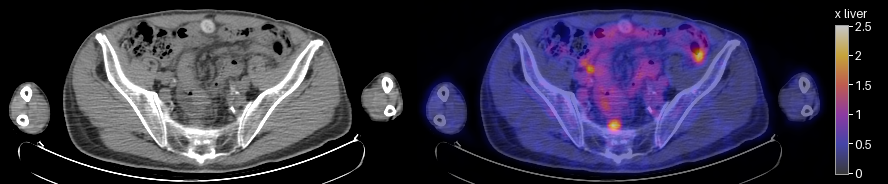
[18F]FDG PET/CT, axial view; left: CT; right: fused PET/CT.
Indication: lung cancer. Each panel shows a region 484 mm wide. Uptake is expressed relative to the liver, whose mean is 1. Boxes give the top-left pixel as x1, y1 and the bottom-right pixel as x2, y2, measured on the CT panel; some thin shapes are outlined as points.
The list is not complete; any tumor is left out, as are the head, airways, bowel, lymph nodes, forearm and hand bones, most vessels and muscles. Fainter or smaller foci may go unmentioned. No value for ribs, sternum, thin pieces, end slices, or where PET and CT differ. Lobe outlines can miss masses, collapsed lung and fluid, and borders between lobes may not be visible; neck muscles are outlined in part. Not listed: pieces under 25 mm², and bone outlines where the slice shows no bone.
Pelvis.
The left iliac artery is at x1=242 y1=76 x2=248 y2=80. Right iliac artery: x1=156 y1=72 x2=162 y2=78. The left iliac vein is at x1=236 y1=81 x2=248 y2=92. Right iliac vein at x1=160 y1=73 x2=170 y2=84. Right deep back muscles at x1=173 y1=153 x2=192 y2=161. The left gluteus maximus is at outline 326,113 325,119 318,126 300,138 250,159 239,159 243,152 268,134, mean uptake 0.3 times the liver's. Right gluteus maximus, x1=101 y1=126 x2=167 y2=160, mean uptake 0.4 times the liver's. Left gluteus medius, outline 327,62 332,64 335,72 335,96 328,110 267,129 266,124 274,115 313,85, mean uptake 0.3 times the liver's. The right gluteus medius is at x1=74 y1=58 x2=139 y2=129, mean uptake 0.4 times the liver's. Left gluteus minimus, outline 318,51 323,53 325,61 315,79 301,94 283,103 285,97 307,75 312,58, mean uptake 0.3 times the liver's. Right gluteus minimus outline 92,47 98,50 105,75 124,101 113,97 94,77 89,64 89,51: mean uptake 0.4 times the liver's. Left iliopsoas outline 303,45 303,50 286,75 275,86 261,89 249,77 248,65 251,59 259,57 269,69 274,69 291,58: mean uptake 0.3 times the liver's. The right iliopsoas is at x1=116 y1=49 x2=155 y2=87, mean uptake 0.3 times the liver's. Left ilium outline 315,40 322,43 314,51 300,83 273,108 251,140 242,146 240,128 250,104 261,93 281,82 299,56: mean uptake 0.5 times the liver's. Right ilium, outline 99,33 105,36 111,46 123,75 135,85 152,92 153,103 165,130 164,138 159,143 148,132 126,98 110,82 102,47 96,38, mean uptake 0.5 times the liver's. Sacrum, outline 155,96 165,106 171,120 186,128 199,130 221,130 234,123 249,105 239,128 239,145 228,154 207,157 202,162 168,149 165,144 166,129 154,100, mean uptake 0.5 times the liver's.
Further areas of uptake in the abdomen or pelvis: x1=279 y1=52 x2=284 y2=58 and x1=194 y1=123 x2=200 y2=126; brightest of these: peak uptake 2.3 times the liver's mean.